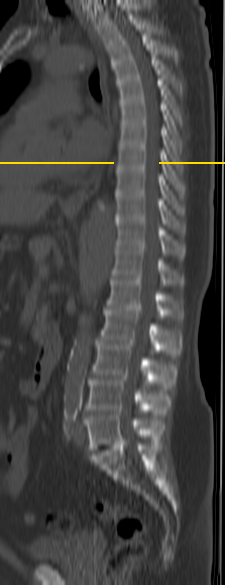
Sagittal CT along the spine; the yellow line, broken over the vertebra, marks the level of the next picture.
The line runs through the body of T8.
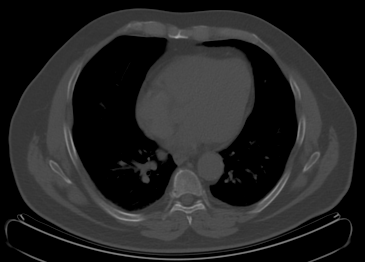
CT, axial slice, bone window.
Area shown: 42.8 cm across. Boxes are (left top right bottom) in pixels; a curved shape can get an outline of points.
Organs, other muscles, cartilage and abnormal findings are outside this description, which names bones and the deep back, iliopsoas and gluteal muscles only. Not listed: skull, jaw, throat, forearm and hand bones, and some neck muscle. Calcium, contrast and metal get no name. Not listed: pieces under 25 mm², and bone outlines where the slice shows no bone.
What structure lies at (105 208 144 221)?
Right 8th rib.
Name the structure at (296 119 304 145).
Left 7th rib.
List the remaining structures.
Right deep back muscles: (150 213 185 232)
Part of T7: (187 215 190 223)
T8 vertebra: (172 170 201 197) and (164 204 204 217)
Left 6th rib: (290 78 300 99)
Left 5th rib: (260 41 270 51)
Left deep back muscles: (194 213 230 230)
Sternum: (168 28 189 38)
Right 7th rib: (64 128 77 167)
Right scapula: (49 161 71 183)
Left scapula: (303 152 319 171)
Left 9th rib: (203 191 209 204)
Right 6th rib: (67 66 79 99)
Left 8th rib: outline 286,174 288,174 287,179 275,197 261,210 249,213 275,188